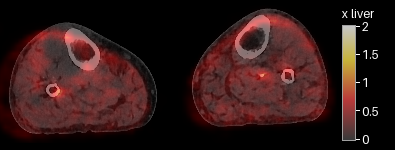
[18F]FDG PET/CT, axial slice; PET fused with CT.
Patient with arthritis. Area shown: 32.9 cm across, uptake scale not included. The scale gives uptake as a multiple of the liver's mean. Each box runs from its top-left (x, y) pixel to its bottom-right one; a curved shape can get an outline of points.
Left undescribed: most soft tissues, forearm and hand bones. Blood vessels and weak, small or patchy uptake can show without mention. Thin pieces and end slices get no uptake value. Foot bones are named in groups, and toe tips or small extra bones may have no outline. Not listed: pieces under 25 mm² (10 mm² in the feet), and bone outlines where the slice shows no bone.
Lower legs.
Left fibula at (281, 68) to (294, 83). Right fibula at (46, 84) to (59, 95). The left tibia is at (235, 15) to (271, 58), mean uptake 0.2 times the liver's. The right tibia is at (64, 27) to (99, 70), mean uptake 0.4 times the liver's.